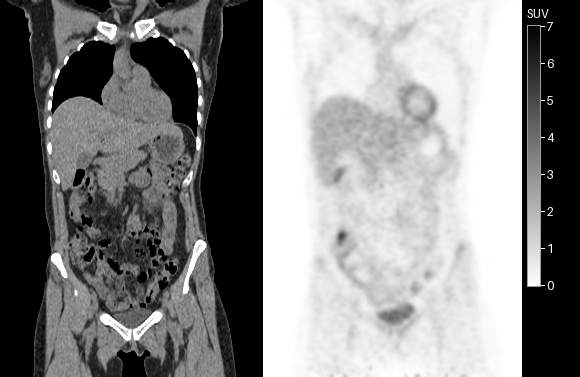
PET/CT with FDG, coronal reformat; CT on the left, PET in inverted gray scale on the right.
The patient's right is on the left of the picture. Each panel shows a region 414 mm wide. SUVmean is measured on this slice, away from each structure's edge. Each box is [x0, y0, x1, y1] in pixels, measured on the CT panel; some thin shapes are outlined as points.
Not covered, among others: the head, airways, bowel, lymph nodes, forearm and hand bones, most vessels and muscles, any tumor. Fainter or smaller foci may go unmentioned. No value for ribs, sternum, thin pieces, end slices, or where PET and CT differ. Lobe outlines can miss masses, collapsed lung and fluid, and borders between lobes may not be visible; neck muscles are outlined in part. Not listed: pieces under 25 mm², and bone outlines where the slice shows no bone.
The plane lies in the middle of the trunk.
Bladder [114, 309, 150, 325]: SUV up to 4.2 here. Gallbladder [77, 152, 91, 168]: mean SUV 1.0, below the liver. The liver is at [51, 98, 172, 190], mean SUV 2.1. The lower lobe of the left lung is at [174, 111, 196, 132]. Lower lobe of the right lung: outline 63,94 73,94 73,97 65,98 64,100 59,102 52,110 53,99 57,96 62,96. Middle lobe of the right lung [53, 66, 109, 102]: mean SUV 0.3, well below the liver. The upper lobe of the left lung is at [132, 38, 196, 115], mean SUV 0.3, well below the liver. Upper lobe of the right lung [66, 41, 113, 74]: mean SUV 0.3, well below the liver. The pancreas is at [95, 148, 146, 185], mean SUV 1.9, similar to the liver. Stomach with its contents [147, 126, 184, 162]: mean SUV 1.1, below the liver. Heart muscle, [132, 86, 172, 121], mean SUV 2.5, above the liver. Right atrium, [100, 75, 121, 110], mean SUV 1.0, below the liver. Left ventricle [142, 94, 168, 119]: mean SUV 1.8, similar to the liver. Right ventricle [114, 92, 138, 119]: mean SUV 1.2, below the liver. Aorta [113, 49, 129, 80]: mean SUV 1.4, below the liver. Left external iliac or femoral artery: [163, 289, 167, 295]. The right external iliac or femoral artery is at [91, 291, 95, 297]. Left external iliac or femoral vein at [161, 294, 167, 307]. The right external iliac or femoral vein is at [92, 296, 97, 310]. The portal or splenic vein is at [101, 135, 103, 138]. The right ventricular outflow tract where it becomes the main pulmonary artery is at [132, 64, 150, 87], mean SUV 1.2, below the liver. The left gluteus medius is at [203, 270, 205, 277]. The left gluteus minimus is at [194, 259, 203, 286]. Left iliopsoas muscle, [168, 255, 193, 329], mean SUV 0.7. Right iliopsoas muscle [68, 272, 91, 333]: mean SUV 0.8. The left pubis is at outline 156,309 162,311 162,316 157,322 151,323 142,335 135,340 132,337 132,330 146,321, mean SUV 1.8. Left iliac bone, outline 199,238 205,242 205,247 198,253 190,270 187,292 182,293 194,244, mean SUV 1.7. Right pubis outline 102,313 106,313 129,330 128,340 125,340 114,327 100,320 99,315: mean SUV 1.4. Right iliac bone [51, 253, 67, 277]: mean SUV 1.3. Left clavicle [135, 19, 153, 38]: mean SUV 1.6. The right clavicle is at [98, 23, 115, 38], mean SUV 1.4. Right ribs at [77, 43, 82, 50] and [64, 56, 67, 63] and [55, 69, 58, 78] and [49, 86, 52, 95] and [48, 101, 51, 108] and [47, 116, 50, 127] and [47, 143, 50, 153] and [53, 169, 58, 181]. Left ribs: [153, 30, 158, 37] and [169, 39, 174, 46] and [184, 51, 188, 57] and [193, 64, 196, 70] and [197, 79, 200, 85] and [198, 96, 201, 104] and [197, 111, 200, 123] and [196, 137, 199, 147] and [183, 171, 192, 185].
Increased uptake in or close to the bladder lies at [126, 315, 129, 320]; SUV up to 4.2 here.
There is also increased uptake at [76, 233, 81, 239] (SUV up to 5.0 here), outside the named organs.